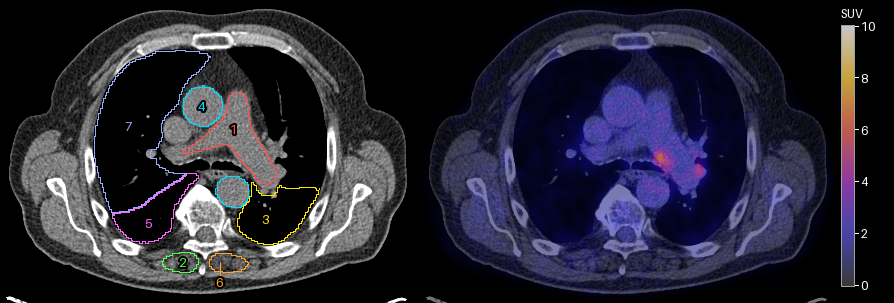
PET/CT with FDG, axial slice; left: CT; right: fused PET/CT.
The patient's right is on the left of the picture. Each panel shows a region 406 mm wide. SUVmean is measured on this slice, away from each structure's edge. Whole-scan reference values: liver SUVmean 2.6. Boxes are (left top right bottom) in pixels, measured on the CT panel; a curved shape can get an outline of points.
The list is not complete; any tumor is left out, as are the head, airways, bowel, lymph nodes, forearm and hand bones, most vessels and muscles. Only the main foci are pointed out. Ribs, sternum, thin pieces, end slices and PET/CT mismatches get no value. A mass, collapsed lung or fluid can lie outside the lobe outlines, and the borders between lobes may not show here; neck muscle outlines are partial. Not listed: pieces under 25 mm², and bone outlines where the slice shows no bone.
The slice passes through the chest.
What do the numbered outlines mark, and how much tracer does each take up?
1: pulmonary artery, SUVmean about 2.1 away from the focus, below the liver
2: right deep back muscles, SUVmean about 0.8
3: left lower lobe, SUVmean about 0.8, well below the liver
4: aorta, SUVmean about 2.2, below the liver
5: right lower lobe, SUVmean about 0.7, well below the liver
6: left deep back muscles, SUVmean about 0.7
7: right upper lobe, SUVmean about 0.6, well below the liver
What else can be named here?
Left upper lobe: (229 48 325 189); SUVmean about 0.6, well below the liver
Left scapula: outline 357,184 367,186 370,193 354,205 350,223 333,236 317,255 329,233 338,230 346,222 353,190; SUVmean about 1.1
Right scapula: outline 51,178 59,178 63,182 72,220 78,228 91,235 100,252 99,255 93,250 91,238 70,222 64,200 47,185 47,181; SUVmean about 1.1
Sternum: (193 32 233 48)
Vertebrae (parts of two levels): (181 185 227 257) and (199 264 204 274); SUVmean about 1.7
Right ribs: (115 49 139 74) and (86 148 94 184) and (92 201 107 226) and (114 239 139 254)
Left ribs: (326 128 335 172) and (309 196 327 229) and (226 221 233 235) and (265 242 298 257)
A focus of increased uptake lies at the edge of the pulmonary artery, at (233 151 250 168); peak SUV 6.6 in this picture. There is a focus of increased uptake in the chest, left of the midline, next to the left upper lobe and the pulmonary artery (peak SUV 4.7 in this picture), at (276 164 283 173).